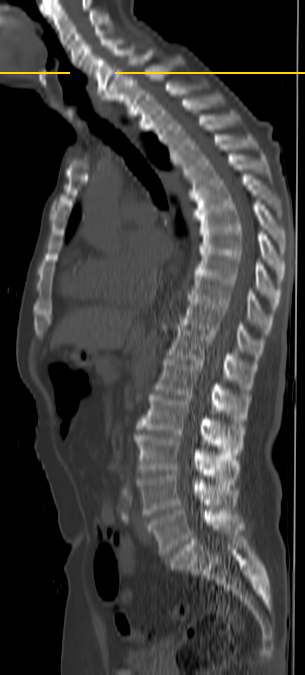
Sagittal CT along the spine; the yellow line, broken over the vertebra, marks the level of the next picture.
The line runs through the body of C5.
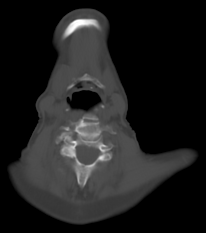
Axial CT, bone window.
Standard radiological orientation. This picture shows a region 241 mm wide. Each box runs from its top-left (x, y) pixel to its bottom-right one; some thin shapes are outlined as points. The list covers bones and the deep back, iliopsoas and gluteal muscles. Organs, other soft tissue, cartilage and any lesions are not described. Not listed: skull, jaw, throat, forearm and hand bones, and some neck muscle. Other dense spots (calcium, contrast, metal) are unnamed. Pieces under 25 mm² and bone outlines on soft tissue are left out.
[{"structure": "part of C4", "location": "(83, 114) to (96, 119)"}, {"structure": "C5 vertebra", "location": "(69, 120) to (114, 138) and (62, 127) to (69, 130)"}, {"structure": "part of C6", "location": "outline (64, 133) (72, 140) (80, 136) (94, 141) (99, 139) (105, 145) (111, 143) (110, 158) (105, 159) (109, 156) (106, 153) (85, 144) (76, 145) (74, 151) (65, 151) (62, 149) (63, 140) (56, 142)"}, {"structure": "part of C7", "location": "outline (61, 150) (74, 152) (77, 160) (83, 165) (92, 164) (102, 154) (108, 156) (96, 163) (83, 187) (80, 187) (73, 159) (62, 154)"}, {"structure": "left deep back muscles (part)", "location": "(89, 167) to (111, 196)"}, {"structure": "right deep back muscles (part)", "location": "(51, 160) to (72, 194)"}]